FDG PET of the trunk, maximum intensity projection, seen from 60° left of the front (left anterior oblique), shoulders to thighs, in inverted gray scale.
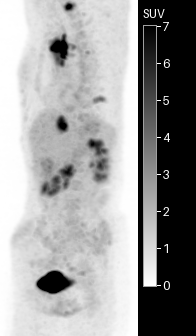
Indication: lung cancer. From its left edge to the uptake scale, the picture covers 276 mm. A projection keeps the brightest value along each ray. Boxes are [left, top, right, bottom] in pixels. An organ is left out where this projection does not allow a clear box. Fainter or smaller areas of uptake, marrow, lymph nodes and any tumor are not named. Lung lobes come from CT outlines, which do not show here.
Organs that stand out:
Heart: [42, 68, 89, 123]; peak SUV 3.0 in this picture
Liver: [26, 105, 95, 183]; projected value about SUV 2.0
Spleen: [93, 117, 118, 158]; projected value about SUV 1.6
Left kidney: [79, 130, 115, 186]; peak above SUV 7, the top of the scale
Right kidney: [34, 161, 79, 203]; peak above SUV 7, the top of the scale
Urinary bladder: [34, 269, 77, 298]; peak above SUV 7, the top of the scale
An area of increased uptake lies in the chest, near the midline, covering [47, 32, 77, 68]; peak above SUV 7, the top of the scale. There is a focus of increased uptake over the spine (peak above SUV 7, the top of the scale), at [62, 0, 74, 12]. A focus of increased uptake lies in the chest, left of the midline, at [91, 95, 106, 103]; peak SUV 4.3 in this picture.
There is also increased uptake at [55, 115, 69, 132] on this projection (peak above SUV 7, the top of the scale).